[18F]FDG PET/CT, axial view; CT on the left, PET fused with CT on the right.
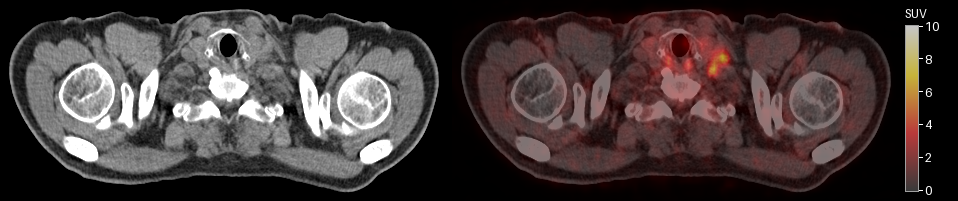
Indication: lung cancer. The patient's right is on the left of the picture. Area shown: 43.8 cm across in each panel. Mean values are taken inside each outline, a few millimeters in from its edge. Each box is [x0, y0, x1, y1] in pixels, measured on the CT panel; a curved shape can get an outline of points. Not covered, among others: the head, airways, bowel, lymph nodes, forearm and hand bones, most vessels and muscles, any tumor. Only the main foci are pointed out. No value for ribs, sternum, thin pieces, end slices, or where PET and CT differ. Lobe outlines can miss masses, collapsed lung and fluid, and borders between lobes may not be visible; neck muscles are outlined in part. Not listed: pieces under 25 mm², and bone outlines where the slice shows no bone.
Level of the thoracic inlet.
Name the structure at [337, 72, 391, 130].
Left humerus, mean SUV 0.4.
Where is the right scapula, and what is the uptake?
Outline 124,84 132,93 133,129 129,131 121,125 106,129 92,126 107,114 112,119 120,115 123,107 121,87 and [63, 136, 97, 161]; mean SUV 0.6.
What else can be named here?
Right lobe of the thyroid: [198, 52, 204, 58]
Left clavicle: [299, 70, 322, 137]; mean SUV 0.9
Right humerus: [59, 63, 114, 124]; mean SUV 0.4
Right rib: [174, 103, 189, 115]
Right paraspinal muscles: [189, 120, 220, 150]; mean SUV 0.8
Left lobe of the thyroid: [247, 58, 254, 65]
Left paraspinal muscles: [235, 120, 267, 152]; mean SUV 0.8
Left scapula: outline 326,94 329,96 330,119 335,124 345,121 358,132 351,135 329,132 323,136 318,102 and [360, 140, 392, 163]; mean SUV 0.5
Vertebrae (parts of two levels): [209, 69, 248, 100] and [239, 101, 274, 121] and [184, 102, 218, 121]; mean SUV 1.4
Left rib: [268, 105, 282, 115]
Right clavicle: [135, 70, 158, 128]; mean SUV 0.6
There is a focus of increased uptake in the lower neck, left of the midline (SUV up to 6.9 here), at [255, 50, 276, 75]. A focus of increased uptake lies in the lower neck, near the midline, next to the spine, at [213, 54, 220, 67]; SUV up to 4.5 here.